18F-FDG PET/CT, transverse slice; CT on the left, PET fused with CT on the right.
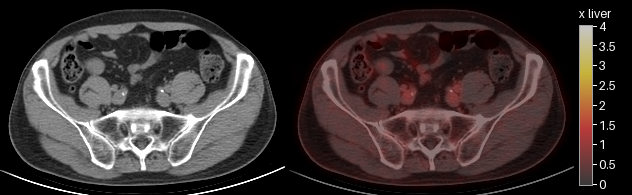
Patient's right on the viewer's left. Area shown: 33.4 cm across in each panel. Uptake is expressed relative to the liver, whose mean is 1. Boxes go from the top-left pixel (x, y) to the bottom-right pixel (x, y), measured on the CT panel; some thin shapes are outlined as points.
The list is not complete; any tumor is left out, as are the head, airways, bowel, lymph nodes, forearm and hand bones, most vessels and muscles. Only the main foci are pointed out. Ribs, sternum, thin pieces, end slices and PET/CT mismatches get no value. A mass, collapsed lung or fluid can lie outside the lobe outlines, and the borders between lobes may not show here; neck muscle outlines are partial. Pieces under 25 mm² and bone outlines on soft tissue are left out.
The slice passes through the pelvis.
Anatomy and uptake:
- Left iliac artery: (164, 84) to (169, 90)
- Right iliac artery: (111, 84) to (117, 90)
- Left iliac vein: (156, 93) to (170, 106)
- Right iliac vein: (111, 91) to (123, 104)
- Left paraspinal muscles: (147, 154) to (167, 170); about 0.3 x liver
- Right paraspinal muscles: (116, 153) to (137, 172); about 0.3 x liver
- Left gluteus maximus: (183, 135) to (241, 172); about 0.3 x liver
- Right gluteus maximus: outline (40, 138) (76, 152) (93, 166) (95, 173) (85, 174) (53, 156) (42, 147); about 0.3 x liver
- Left gluteus medius: outline (256, 80) (261, 85) (261, 97) (251, 121) (199, 147) (198, 143) (210, 123) (218, 115) (241, 102); about 0.3 x liver
- Right gluteus medius: outline (26, 92) (35, 95) (72, 129) (81, 138) (85, 149) (80, 151) (37, 129) (26, 113); about 0.3 x liver
- Left psoas muscle: (169, 73) to (203, 104); about 0.3 x liver
- Left iliacus muscle: outline (233, 73) (232, 89) (224, 100) (202, 114) (192, 111) (213, 93) (224, 89); about 0.2 x liver
- Right iliopsoas muscle: (51, 77) to (110, 119); about 0.3 x liver
- Left iliac bone: outline (240, 53) (253, 60) (244, 94) (218, 111) (205, 124) (187, 160) (172, 165) (168, 160) (170, 145) (188, 127) (190, 117) (205, 116) (231, 93); about 0.3 x liver
- Right iliac bone: outline (40, 60) (47, 62) (49, 86) (54, 100) (72, 118) (87, 122) (113, 148) (114, 161) (110, 168) (104, 168) (92, 161) (91, 153) (78, 129) (50, 107) (34, 89) (32, 68); about 0.3 x liver
- Sacrum: (90, 109) to (189, 167); about 0.4 x liver